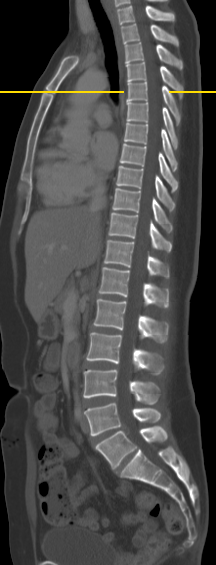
Sagittal CT along the spine; the yellow line, broken over the vertebra, marks the level of the next picture.
The line crosses the T5 vertebral body.
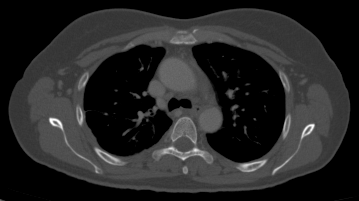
CT, axial slice, bone window.
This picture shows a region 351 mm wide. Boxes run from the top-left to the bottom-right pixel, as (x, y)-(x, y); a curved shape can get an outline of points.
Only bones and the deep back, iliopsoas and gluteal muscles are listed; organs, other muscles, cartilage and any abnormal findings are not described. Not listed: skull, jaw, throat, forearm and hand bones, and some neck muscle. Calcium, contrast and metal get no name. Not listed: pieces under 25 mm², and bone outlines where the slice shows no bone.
[{"structure": "part of T4", "location": "(183, 166)-(187, 173)"}, {"structure": "T5 vertebra", "location": "(152, 146)-(213, 162) and (171, 117)-(196, 144)"}, {"structure": "left 3rd rib", "location": "(280, 71)-(288, 92)"}, {"structure": "left 4th rib", "location": "(283, 116)-(290, 138)"}, {"structure": "left 5th rib", "location": "(237, 160)-(265, 172)"}, {"structure": "right 3rd rib", "location": "(78, 73)-(88, 90)"}, {"structure": "right 4th rib", "location": "(77, 106)-(82, 125)"}, {"structure": "right 5th rib", "location": "(95, 148)-(125, 165)"}, {"structure": "sternum", "location": "(170, 31)-(196, 43)"}, {"structure": "left scapula", "location": "(272, 123)-(314, 173)"}, {"structure": "right scapula", "location": "(49, 117)-(100, 172)"}, {"structure": "left deep back muscles", "location": "(189, 159)-(217, 176)"}, {"structure": "right deep back muscles", "location": "(149, 156)-(179, 173)"}]